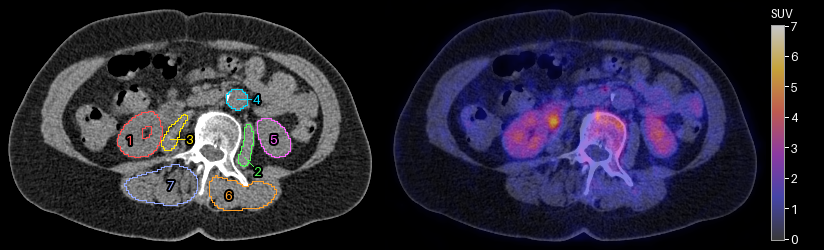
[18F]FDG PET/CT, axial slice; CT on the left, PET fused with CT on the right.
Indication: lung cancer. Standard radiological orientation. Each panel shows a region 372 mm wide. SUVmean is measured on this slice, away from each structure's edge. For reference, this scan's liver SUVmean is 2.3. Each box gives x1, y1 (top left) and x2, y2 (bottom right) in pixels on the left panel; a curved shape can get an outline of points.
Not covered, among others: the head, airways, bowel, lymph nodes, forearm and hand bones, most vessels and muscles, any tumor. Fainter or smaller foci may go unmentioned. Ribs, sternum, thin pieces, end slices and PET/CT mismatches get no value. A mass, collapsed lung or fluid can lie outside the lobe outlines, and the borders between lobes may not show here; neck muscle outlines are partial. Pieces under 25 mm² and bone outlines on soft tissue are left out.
Abdominal level.
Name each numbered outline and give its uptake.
1: right kidney, SUVmean about 2.9, above the liver
2: left psoas, SUVmean about 1.1
3: right psoas, SUVmean about 1.4
4: aorta, SUVmean about 1.5, below the liver
5: left kidney, SUVmean about 3.0, above the liver
6: left deep back muscles, SUVmean about 1.1
7: right deep back muscles, SUVmean about 0.7
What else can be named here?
Vertebra: outline 210,112 221,112 237,121 240,137 233,163 247,184 242,184 232,174 225,175 212,165 199,193 204,163 201,160 186,163 182,157 176,156 193,147 197,121; SUVmean about 2.6
On PET there is increased uptake at x1=164 y1=115 x2=172 y2=127, in or next to the right kidney (peak SUV 5.5 in this picture).